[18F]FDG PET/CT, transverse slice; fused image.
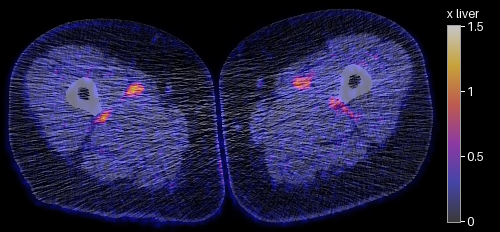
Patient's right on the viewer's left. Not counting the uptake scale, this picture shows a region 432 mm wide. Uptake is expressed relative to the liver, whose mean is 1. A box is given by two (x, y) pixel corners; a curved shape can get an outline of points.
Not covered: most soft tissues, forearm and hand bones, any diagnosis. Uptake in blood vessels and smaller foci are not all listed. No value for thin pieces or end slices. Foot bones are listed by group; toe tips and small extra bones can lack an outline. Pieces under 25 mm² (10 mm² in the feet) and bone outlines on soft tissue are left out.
The slice passes through the thighs.
Structures:
- Left femur: (337, 64)-(372, 102); mean uptake 0.1 times the liver's
- Right femur: (65, 77)-(101, 115); mean uptake 0.1 times the liver's